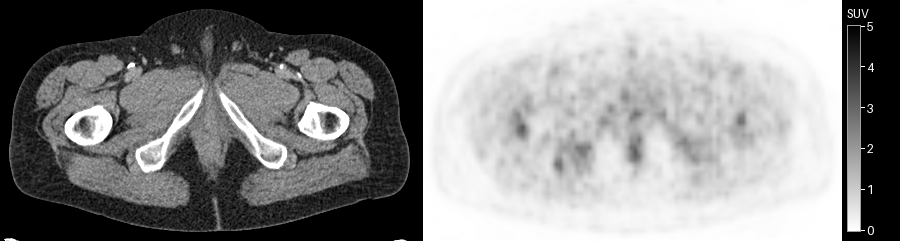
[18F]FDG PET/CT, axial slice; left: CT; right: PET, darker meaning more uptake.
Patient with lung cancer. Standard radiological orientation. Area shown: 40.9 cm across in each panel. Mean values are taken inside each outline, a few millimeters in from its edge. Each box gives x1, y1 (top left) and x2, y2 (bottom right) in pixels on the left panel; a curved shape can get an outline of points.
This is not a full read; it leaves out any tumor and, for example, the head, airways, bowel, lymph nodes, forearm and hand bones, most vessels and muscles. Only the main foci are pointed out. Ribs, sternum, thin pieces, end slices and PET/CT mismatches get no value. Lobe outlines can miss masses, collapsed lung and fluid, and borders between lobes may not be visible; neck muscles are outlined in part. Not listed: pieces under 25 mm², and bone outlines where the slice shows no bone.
The slice passes through the pelvis.
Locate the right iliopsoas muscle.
At x1=98 y1=91 x2=114 y2=106.
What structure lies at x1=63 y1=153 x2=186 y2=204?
Right gluteus maximus, mean SUV 0.8.
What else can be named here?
Right femur: x1=64 y1=105 x2=112 y2=145; mean SUV 1.5
Right ischiopubic ramus and ischium: outline 201,88 202,98 191,117 169,139 162,166 148,172 143,170 136,160 136,150 162,138 181,108; mean SUV 1.9
Left gluteus maximus: x1=244 y1=147 x2=365 y2=204; mean SUV 0.7
Left femur: x1=299 y1=102 x2=348 y2=140; mean SUV 1.3
Left ischiopubic ramus and ischium: outline 218,88 263,138 285,147 285,160 279,167 266,166 256,157 252,145 221,103; mean SUV 1.8